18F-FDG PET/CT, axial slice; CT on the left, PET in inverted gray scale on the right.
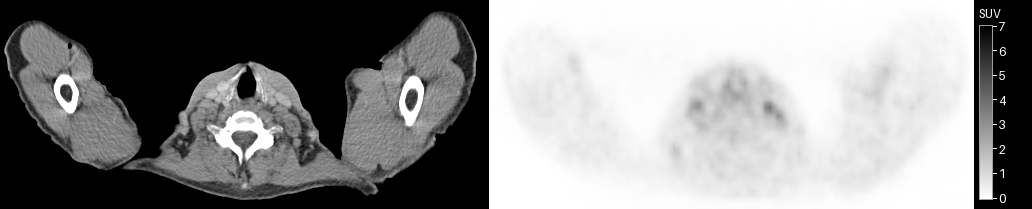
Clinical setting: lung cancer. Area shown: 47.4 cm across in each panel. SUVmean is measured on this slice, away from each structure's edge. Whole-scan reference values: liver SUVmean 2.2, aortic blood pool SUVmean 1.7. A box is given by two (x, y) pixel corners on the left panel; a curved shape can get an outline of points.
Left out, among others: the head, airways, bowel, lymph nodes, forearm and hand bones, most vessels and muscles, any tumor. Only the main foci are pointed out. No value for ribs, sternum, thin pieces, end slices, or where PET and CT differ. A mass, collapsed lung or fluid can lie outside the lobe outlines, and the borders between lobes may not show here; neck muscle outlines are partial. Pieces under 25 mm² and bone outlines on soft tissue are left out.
Lower neck.
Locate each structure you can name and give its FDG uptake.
On this slice:
- Left thyroid lobe: (268, 91)-(273, 97)
- Right thyroid lobe: (217, 82)-(228, 97)
- Left deep back muscles (part): (251, 156)-(274, 180); SUVmean 0.9
- Right deep back muscles (part): (206, 149)-(234, 176); SUVmean 0.9
- Left humerus: (399, 76)-(423, 126); SUVmean 0.6
- Right humerus: (54, 74)-(77, 113); SUVmean 0.6
- Cervical vertebrae (parts of two levels): (232, 110)-(256, 117) and outline (229, 118) (237, 124) (260, 120) (263, 129) (277, 126) (282, 129) (273, 133) (271, 145) (260, 146) (247, 159) (244, 152) (255, 142) (257, 133) (251, 129) (232, 131) (231, 140) (242, 152) (240, 162) (237, 153) (230, 146) (217, 142) (214, 133) (208, 129) (208, 126) (223, 129); SUVmean 1.1
A focus of increased uptake lies in the lower neck, left of the midline, in front of the spine, at (276, 104)-(282, 111); peak SUV 3.7 in this picture.